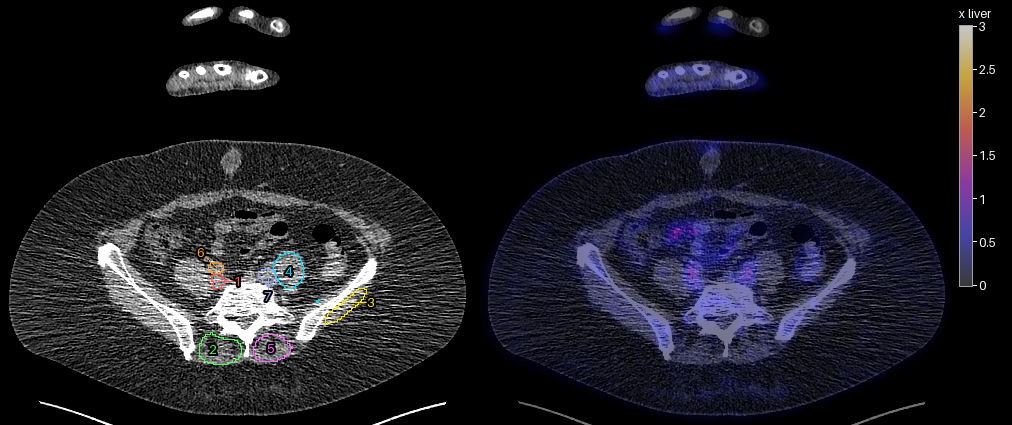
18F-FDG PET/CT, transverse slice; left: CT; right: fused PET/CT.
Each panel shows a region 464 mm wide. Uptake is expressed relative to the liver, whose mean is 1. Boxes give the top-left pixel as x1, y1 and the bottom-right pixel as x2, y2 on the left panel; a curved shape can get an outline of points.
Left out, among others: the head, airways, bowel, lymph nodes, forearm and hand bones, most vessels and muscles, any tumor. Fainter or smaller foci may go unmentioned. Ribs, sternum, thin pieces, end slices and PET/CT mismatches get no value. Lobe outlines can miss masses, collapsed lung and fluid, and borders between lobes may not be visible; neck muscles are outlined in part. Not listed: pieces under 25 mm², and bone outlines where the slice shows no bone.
The slice passes through the pelvis.
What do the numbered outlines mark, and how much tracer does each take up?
1: right iliac vein
2: right deep back muscles, mean uptake 0.2 times the liver's
3: left gluteus medius
4: left psoas, mean uptake 0.2 times the liver's
5: left deep back muscles, mean uptake 0.2 times the liver's
6: right iliac artery
7: left iliac vein
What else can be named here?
Left iliac artery: x1=265 y1=262 x2=274 y2=268
Right gluteus medius: outline 107,269 169,323 175,334 174,341 111,301 102,281 102,272; mean uptake 0.2 times the liver's
Right psoas: x1=175 y1=260 x2=212 y2=294; mean uptake 0.2 times the liver's
Right iliacus: outline 133,269 178,305 177,307 159,301 148,293 134,278
Left ilium: outline 373,255 377,266 371,277 328,311 307,341 296,340 303,316 346,288; mean uptake 0.4 times the liver's
Right ilium: outline 107,242 119,248 125,266 149,294 187,318 194,343 189,359 184,357 178,335 165,316 118,273 99,263 98,248; mean uptake 0.4 times the liver's
Sacrum: x1=205 y1=283 x2=290 y2=355; mean uptake 0.4 times the liver's